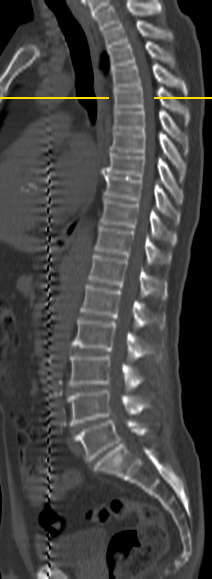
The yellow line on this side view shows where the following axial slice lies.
Level: T5.
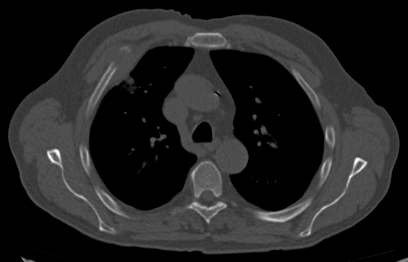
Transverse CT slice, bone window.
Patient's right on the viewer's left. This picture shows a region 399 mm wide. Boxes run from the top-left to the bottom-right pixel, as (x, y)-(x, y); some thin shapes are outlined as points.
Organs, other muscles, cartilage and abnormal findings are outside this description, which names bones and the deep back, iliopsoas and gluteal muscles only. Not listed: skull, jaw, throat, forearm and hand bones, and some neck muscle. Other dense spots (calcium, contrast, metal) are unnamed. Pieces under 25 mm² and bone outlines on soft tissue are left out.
The T5 vertebra is at (190, 161)-(221, 198) and outline (193, 201) (207, 207) (218, 203) (224, 203) (226, 206) (219, 209) (208, 222) (192, 208) (173, 214) (176, 207) (186, 206). Sternum at (189, 32)-(226, 47). The left scapula is at outline (356, 157) (365, 160) (366, 165) (351, 178) (343, 195) (316, 216) (310, 233) (299, 235) (309, 225) (316, 212) (343, 191). Right scapula: outline (54, 148) (60, 153) (64, 177) (69, 186) (89, 201) (113, 232) (101, 230) (91, 206) (66, 186) (61, 169) (47, 156) (47, 151). Left deep back muscles: (213, 212)-(246, 232). The right deep back muscles are at (169, 212)-(203, 232). The right ribs are at outline (117, 58) (120, 64) (87, 114) (88, 101) (110, 63) and (79, 146)-(89, 175) and (96, 189)-(129, 217). Left ribs at (293, 70)-(320, 108) and (326, 127)-(334, 148) and (318, 159)-(331, 186) and outline (309, 199) (305, 208) (283, 222) (267, 220) (258, 215) (258, 212) (269, 213) (291, 209).